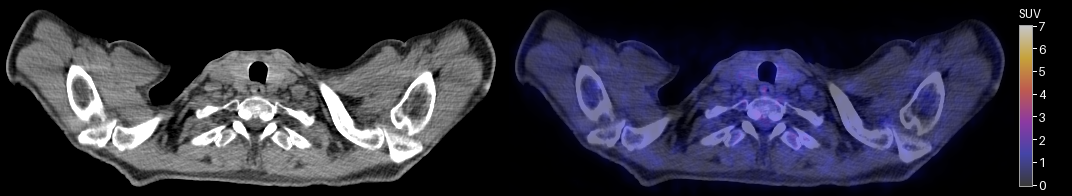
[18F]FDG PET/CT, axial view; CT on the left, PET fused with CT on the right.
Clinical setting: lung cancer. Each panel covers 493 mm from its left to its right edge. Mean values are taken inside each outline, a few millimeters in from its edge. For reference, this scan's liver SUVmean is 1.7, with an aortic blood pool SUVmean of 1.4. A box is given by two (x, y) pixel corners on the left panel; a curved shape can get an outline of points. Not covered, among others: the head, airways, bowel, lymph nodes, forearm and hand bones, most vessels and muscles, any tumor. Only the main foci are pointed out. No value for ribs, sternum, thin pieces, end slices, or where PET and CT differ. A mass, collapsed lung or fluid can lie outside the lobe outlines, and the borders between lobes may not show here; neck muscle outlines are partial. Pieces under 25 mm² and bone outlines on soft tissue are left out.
Level of the thoracic inlet.
The left thyroid lobe is at (267, 62)-(282, 88), SUVmean 1.4, below the liver. Right thyroid lobe, (233, 61)-(250, 89), SUVmean 1.4, below the liver. The left deep back muscles are at (258, 143)-(287, 168), SUVmean 0.8. Right deep back muscles (218, 140)-(248, 165): SUVmean 1.0. The left clavicle is at outline (321, 83) (336, 95) (357, 127) (380, 128) (384, 139) (380, 146) (359, 145) (338, 129), SUVmean 0.8. Right clavicle, (112, 116)-(160, 149), SUVmean 1.0. Left humerus, (391, 71)-(434, 136), SUVmean 0.7. Right humerus (67, 65)-(107, 124): SUVmean 0.9. The left scapula is at (381, 126)-(420, 162), SUVmean 0.8. The right scapula is at (78, 115)-(115, 147), SUVmean 0.8. The vertebrae (parts of two levels) are at (238, 98)-(274, 120) and (234, 121)-(243, 128) and (266, 124)-(276, 129) and (235, 126)-(250, 139) and (258, 129)-(273, 140) and (215, 129)-(234, 145) and (272, 132)-(291, 149), SUVmean 1.5. Right ribs at (197, 107)-(217, 117) and (192, 126)-(223, 144). The left ribs are at (285, 110)-(313, 125) and (286, 129)-(309, 147).